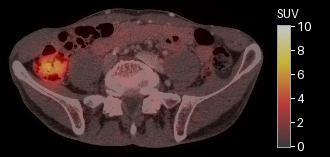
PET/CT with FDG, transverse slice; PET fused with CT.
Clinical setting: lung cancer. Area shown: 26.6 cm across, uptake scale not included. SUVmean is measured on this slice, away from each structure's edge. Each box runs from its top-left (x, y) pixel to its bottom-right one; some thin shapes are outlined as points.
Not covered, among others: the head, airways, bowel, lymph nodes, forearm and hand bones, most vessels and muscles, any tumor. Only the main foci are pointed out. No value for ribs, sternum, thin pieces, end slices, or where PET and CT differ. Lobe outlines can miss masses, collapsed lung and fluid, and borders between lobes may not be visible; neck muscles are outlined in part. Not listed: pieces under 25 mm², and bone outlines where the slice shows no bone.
The slice passes through the pelvis.
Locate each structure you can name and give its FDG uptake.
Right iliac artery at (113, 47) to (118, 54). Left iliac vein at (136, 51) to (160, 70). Right common iliac vein at (104, 55) to (115, 67). The left deep back muscles are at (139, 118) to (171, 146), SUVmean 0.5. Right deep back muscles, (88, 115) to (127, 143), SUVmean 0.6. Left gluteus medius, outline (253, 70) (254, 80) (235, 103) (204, 126) (198, 129) (190, 127) (198, 107) (228, 90), SUVmean 0.6. Right gluteus medius, outline (25, 87) (32, 88) (60, 105) (67, 123) (62, 124) (42, 109) (27, 94), SUVmean 0.6. Left iliopsoas, (164, 53) to (231, 94), SUVmean 0.6. Right psoas (68, 51) to (101, 86): SUVmean 0.6. The right iliacus is at (42, 82) to (72, 95). Left ilium outline (250, 44) (257, 45) (260, 50) (257, 64) (228, 87) (199, 101) (187, 119) (186, 134) (181, 140) (176, 140) (173, 127) (182, 96) (206, 96) (228, 84) (238, 72) (245, 48): SUVmean 0.9. The right ilium is at outline (15, 61) (20, 62) (30, 78) (42, 87) (65, 98) (77, 99) (83, 118) (81, 134) (73, 131) (67, 112) (57, 101) (15, 74), SUVmean 0.9. Sacrum (139, 85) to (180, 107) and (84, 88) to (126, 107): SUVmean 1.1. The vertebra is at (105, 61) to (157, 89) and (110, 105) to (121, 115) and (142, 107) to (155, 112), SUVmean 1.4.
Further areas of uptake in the abdomen or pelvis: (38, 57) to (64, 76); peak SUV 6.1 in this picture.